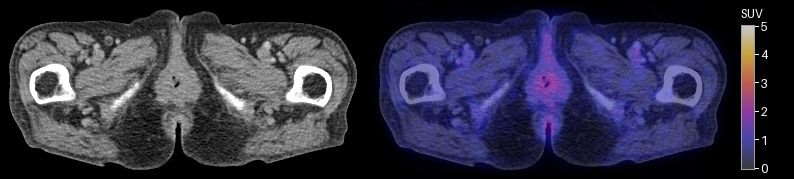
18F-FDG PET/CT, transverse slice; left: CT; right: fused PET/CT.
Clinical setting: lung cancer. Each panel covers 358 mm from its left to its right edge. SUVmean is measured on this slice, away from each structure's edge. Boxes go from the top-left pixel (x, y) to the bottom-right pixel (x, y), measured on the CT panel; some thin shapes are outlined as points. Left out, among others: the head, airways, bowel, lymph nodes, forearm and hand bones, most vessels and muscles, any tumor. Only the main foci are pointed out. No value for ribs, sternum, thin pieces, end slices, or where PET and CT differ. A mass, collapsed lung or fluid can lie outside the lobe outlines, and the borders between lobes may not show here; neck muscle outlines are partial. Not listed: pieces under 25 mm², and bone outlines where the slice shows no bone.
Pelvic level.
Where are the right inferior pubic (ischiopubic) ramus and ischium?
At (113, 83) to (138, 108).
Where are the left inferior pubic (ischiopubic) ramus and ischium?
Outline (217, 82) (234, 97) (244, 102) (242, 110) (229, 107) (216, 87).
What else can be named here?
Left femur: (286, 65) to (331, 105); SUVmean 0.6
Left gluteus maximus: (250, 114) to (323, 153); SUVmean 0.6
Right femur: (29, 64) to (74, 103); SUVmean 0.6
Right gluteus maximus: (31, 114) to (114, 156); SUVmean 0.6